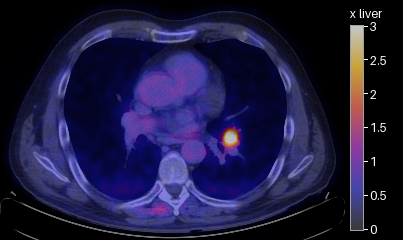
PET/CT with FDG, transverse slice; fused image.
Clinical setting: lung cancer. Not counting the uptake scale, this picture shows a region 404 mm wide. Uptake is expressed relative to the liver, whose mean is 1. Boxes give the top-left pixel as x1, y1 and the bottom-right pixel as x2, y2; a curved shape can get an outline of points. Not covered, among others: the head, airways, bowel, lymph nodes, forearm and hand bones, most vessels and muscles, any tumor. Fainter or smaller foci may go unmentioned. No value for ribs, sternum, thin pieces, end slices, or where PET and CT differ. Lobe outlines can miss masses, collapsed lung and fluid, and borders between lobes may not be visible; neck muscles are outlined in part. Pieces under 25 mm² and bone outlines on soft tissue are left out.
The slice passes through the chest.
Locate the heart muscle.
At x1=204 y1=88 x2=219 y2=104.
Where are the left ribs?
At x1=241 y1=33 x2=262 y2=46 and x1=279 y1=69 x2=290 y2=90 and x1=284 y1=118 x2=293 y2=140 and x1=267 y1=158 x2=283 y2=185 and outline 187,181 191,181 194,189 203,196 210,199 232,201 235,205 218,206 210,204 192,193 186,187.
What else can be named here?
Upper lobe of the left lung: x1=196 y1=40 x2=285 y2=143; about 0.2 x liver
Left scapula: x1=289 y1=155 x2=311 y2=176
Sternum: x1=152 y1=30 x2=194 y2=42
Left paraspinal muscles: x1=181 y1=202 x2=212 y2=218; about 0.5 x liver
Lower lobe of the right lung: x1=83 y1=141 x2=160 y2=184; about 0.4 x liver
Pulmonary trunk: x1=166 y1=54 x2=206 y2=92; about 0.7 x liver
Upper lobe of the right lung: x1=65 y1=39 x2=162 y2=167; about 0.2 x liver
Pulmonary artery: x1=126 y1=119 x2=153 y2=137; about 0.8 x liver
Right scapula: outline 34,153 47,158 56,170 67,180 62,180 41,164
Left atrium: x1=169 y1=112 x2=189 y2=129
Right paraspinal muscles: x1=135 y1=203 x2=171 y2=219; about 1.0 x liver
Right ribs: x1=82 y1=33 x2=108 y2=48 and x1=58 y1=73 x2=69 y2=96 and x1=59 y1=123 x2=68 y2=146 and outline 70,158 73,158 84,177 86,183 83,186 87,192 76,180 70,167 and outline 157,181 160,184 160,190 150,201 134,206 123,206 126,203 148,195
Lower lobe of the left lung: x1=193 y1=140 x2=280 y2=187; about 0.4 x liver
Aorta: x1=138 y1=73 x2=176 y2=106 and x1=181 y1=140 x2=206 y2=163; about 0.8 x liver
Vertebrae (parts of two levels): x1=160 y1=154 x2=186 y2=182 and x1=179 y1=188 x2=188 y2=197 and x1=159 y1=190 x2=169 y2=198 and x1=162 y1=198 x2=184 y2=209
A focus of increased uptake lies in the chest, left of the midline, next to the upper lobe of the left lung and the lower lobe of the left lung, at x1=222 y1=128 x2=239 y2=148; peak above the display maximum of 3 x liver.